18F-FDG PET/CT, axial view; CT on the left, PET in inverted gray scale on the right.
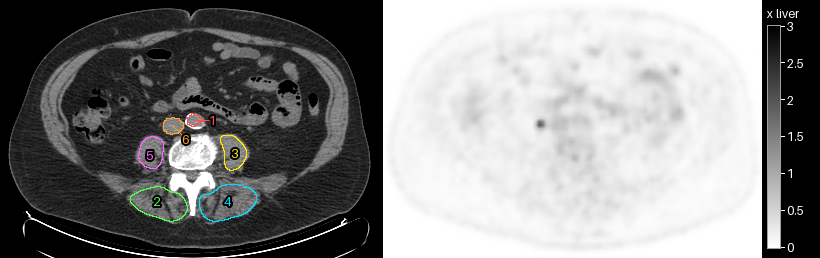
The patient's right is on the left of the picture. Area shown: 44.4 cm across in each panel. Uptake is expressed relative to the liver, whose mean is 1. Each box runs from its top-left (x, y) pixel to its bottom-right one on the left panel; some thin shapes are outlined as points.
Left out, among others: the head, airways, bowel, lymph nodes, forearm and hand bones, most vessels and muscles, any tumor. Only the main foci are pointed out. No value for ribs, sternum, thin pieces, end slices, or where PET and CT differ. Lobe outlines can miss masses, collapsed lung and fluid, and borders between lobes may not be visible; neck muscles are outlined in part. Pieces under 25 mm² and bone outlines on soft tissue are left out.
Abdomen.
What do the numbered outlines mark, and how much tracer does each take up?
1: aorta
2: right deep back muscles, mean uptake 0.2 times the liver's
3: left psoas, mean uptake 0.2 times the liver's
4: left deep back muscles, mean uptake 0.3 times the liver's
5: right psoas, mean uptake 0.2 times the liver's
6: inferior vena cava, mean uptake 0.7 times the liver's
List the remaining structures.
Vertebrae (parts of two levels): (169, 137) to (215, 169) and (204, 173) to (214, 186) and (170, 175) to (178, 188) and outline (201, 176) (205, 177) (207, 185) (199, 187) (192, 215) (186, 189) (183, 186) (175, 189) (173, 187) (179, 177) (183, 177) (192, 185); mean uptake 0.5 times the liver's